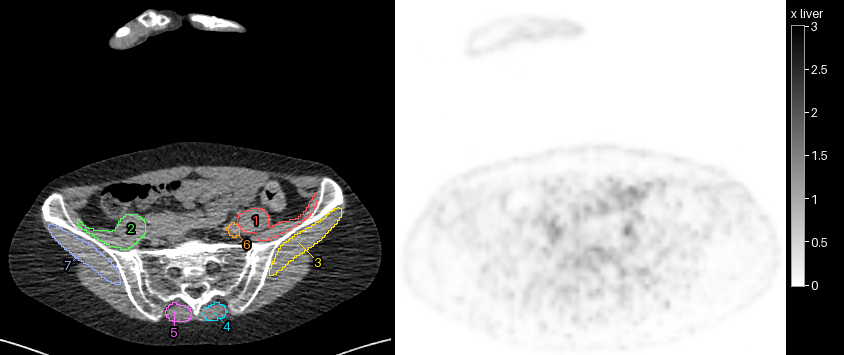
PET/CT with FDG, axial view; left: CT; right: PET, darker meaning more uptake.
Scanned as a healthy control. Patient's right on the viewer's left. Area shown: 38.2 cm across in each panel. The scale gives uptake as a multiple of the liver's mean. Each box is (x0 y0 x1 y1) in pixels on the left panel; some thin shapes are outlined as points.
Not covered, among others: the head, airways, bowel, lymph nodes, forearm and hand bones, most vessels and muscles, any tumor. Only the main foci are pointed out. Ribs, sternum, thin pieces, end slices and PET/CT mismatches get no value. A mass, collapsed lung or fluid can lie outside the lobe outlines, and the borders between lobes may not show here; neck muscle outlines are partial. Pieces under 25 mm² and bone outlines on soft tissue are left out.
Pelvic level.
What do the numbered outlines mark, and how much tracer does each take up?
1: left iliopsoas muscle, about 0.3 x liver
2: right iliopsoas muscle, about 0.3 x liver
3: left gluteus medius, about 0.2 x liver
4: left paraspinal muscles, about 0.2 x liver
5: right paraspinal muscles, about 0.2 x liver
6: left iliac vein
7: right gluteus medius, about 0.2 x liver
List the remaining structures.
Right iliac artery: (146 216 159 227)
Right iliac vein: (148 230 159 240)
Left gluteus maximus: outline 305,256 310,259 310,266 301,280 270,303 255,306 268,282; about 0.2 x liver
Right gluteus maximus: outline 77,265 88,268 116,288 137,314 126,314 84,284 75,274; about 0.2 x liver
Left iliac bone: outline 323,178 336,182 341,190 341,203 278,244 271,254 264,283 256,295 244,309 232,310 231,304 245,289 251,272 252,245 281,238 305,221 317,206; about 0.3 x liver
Right iliac bone: outline 55,191 62,196 63,206 71,220 84,233 114,250 134,250 140,289 156,308 154,314 159,316 156,320 143,314 132,303 117,262 107,250 44,218 44,201; about 0.2 x liver
Sacrum: (134 242 251 314); about 0.5 x liver